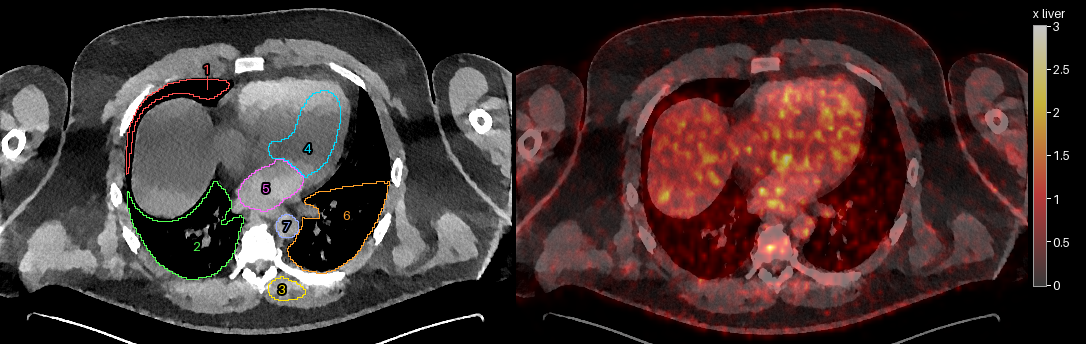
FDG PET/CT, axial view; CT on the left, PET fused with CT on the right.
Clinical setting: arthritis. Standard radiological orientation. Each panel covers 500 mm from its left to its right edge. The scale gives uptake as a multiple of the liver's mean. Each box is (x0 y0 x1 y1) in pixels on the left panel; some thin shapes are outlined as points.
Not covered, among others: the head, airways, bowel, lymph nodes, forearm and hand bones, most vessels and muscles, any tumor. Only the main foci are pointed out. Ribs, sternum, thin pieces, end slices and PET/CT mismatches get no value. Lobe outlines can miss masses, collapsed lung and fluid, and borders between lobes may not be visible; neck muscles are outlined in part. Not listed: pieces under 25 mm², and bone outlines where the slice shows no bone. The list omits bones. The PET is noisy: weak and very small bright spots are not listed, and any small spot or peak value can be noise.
Level of the lung bases and upper abdomen.
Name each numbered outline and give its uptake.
1: right middle lobe
2: right lower lobe, mean uptake 0.5 times the liver's
3: left deep back muscles, mean uptake 0.6 times the liver's
4: left ventricle, mean uptake 1.2 times the liver's
5: left atrium, mean uptake 1.1 times the liver's
6: left lower lobe, mean uptake 0.5 times the liver's
7: aorta, mean uptake 1.0 times the liver's
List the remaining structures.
Liver: (132 97 217 217); mean uptake on this slice 1.0 times the whole liver's mean
Left upper lobe: (319 89 390 190); mean uptake 0.3 times the liver's
Myocardium: outline 315,81 330,81 340,87 350,106 350,123 344,149 333,171 319,182 308,182 304,178 328,162 337,142 341,123 337,96 328,89 312,92 300,107 293,131 280,140 269,139 283,120 292,99; mean uptake 0.9 times the liver's
Right atrium: (214 124 253 172); mean uptake 0.9 times the liver's
Right ventricle: (235 76 314 140); mean uptake 1.0 times the liver's
Right deep back muscles: (212 280 256 303); mean uptake 0.6 times the liver's